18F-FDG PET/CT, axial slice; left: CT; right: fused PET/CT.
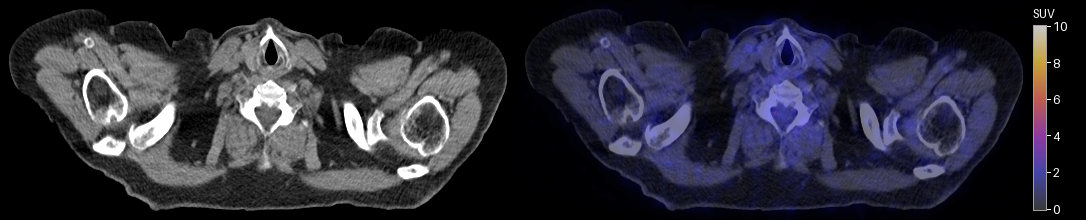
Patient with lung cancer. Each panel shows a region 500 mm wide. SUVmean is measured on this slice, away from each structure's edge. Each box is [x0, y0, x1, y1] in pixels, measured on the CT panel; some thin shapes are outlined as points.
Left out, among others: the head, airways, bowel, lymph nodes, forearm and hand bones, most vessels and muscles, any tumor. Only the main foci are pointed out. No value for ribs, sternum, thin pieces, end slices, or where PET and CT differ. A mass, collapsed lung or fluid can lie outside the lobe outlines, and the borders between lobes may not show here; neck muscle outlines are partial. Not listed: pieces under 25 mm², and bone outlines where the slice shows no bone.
The slice passes through the lower neck.
Left thyroid lobe at [290, 55, 295, 65]. The right thyroid lobe is at [242, 46, 255, 71]. Left deep back muscles (part) [271, 128, 300, 164]: SUVmean 1.2. Right deep back muscles (part), [228, 121, 254, 158], SUVmean 1.1. Left clavicle [345, 102, 373, 151]: SUVmean 0.8. Right clavicle, [129, 102, 174, 147], SUVmean 0.9. The left humerus is at [400, 96, 448, 155], SUVmean 0.6. The right humerus is at [83, 68, 127, 129], SUVmean 0.6. Left scapula [366, 114, 386, 146] and [398, 164, 426, 178]: SUVmean 1.0. Right scapula, [94, 132, 123, 155], SUVmean 0.8. Vertebrae (parts of two levels) [255, 81, 283, 93] and outline 255,90 266,99 280,98 285,93 286,104 300,104 300,107 288,123 278,124 271,132 272,125 280,118 281,108 274,104 257,104 253,110 262,127 260,129 254,121 244,117 237,100 237,96 253,98: SUVmean 1.5.